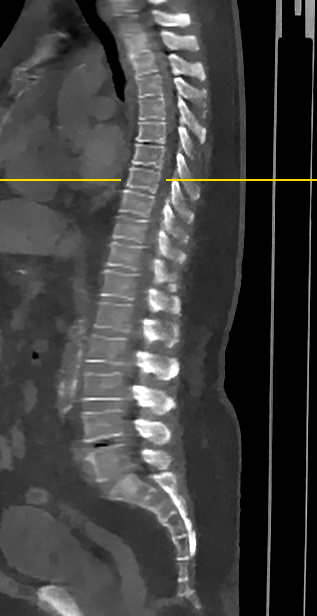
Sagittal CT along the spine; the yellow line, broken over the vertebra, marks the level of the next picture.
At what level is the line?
The line crosses the T8 vertebral body.
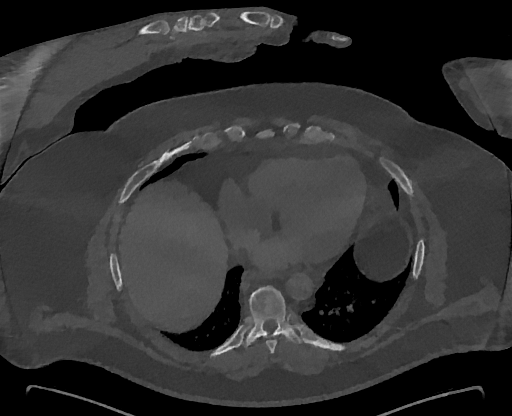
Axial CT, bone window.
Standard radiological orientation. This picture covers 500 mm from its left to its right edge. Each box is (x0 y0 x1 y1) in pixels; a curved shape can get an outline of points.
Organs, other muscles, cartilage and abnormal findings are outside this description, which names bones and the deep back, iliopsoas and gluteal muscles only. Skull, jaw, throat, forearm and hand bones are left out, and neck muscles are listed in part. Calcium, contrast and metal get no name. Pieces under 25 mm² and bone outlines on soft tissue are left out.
Part of T7 at (267 340 275 352). T8 at (244 287 300 347). The left rib 6 is at outline 380,157 399,166 410,182 411,193 401,187 388,169 383,167. The left rib 7 is at (414 239 424 276). Left rib 8: outline 296,324 302,325 323,340 345,347 342,350 332,350 306,342 291,325 and (287 315 292 322). The right rib 6 is at outline 158,159 163,161 159,167 143,179 128,198 120,202 121,192 127,180 138,169. The right rib 7 is at (109 254 120 290). Right rib 8: outline 247,318 251,325 241,343 225,352 209,356 212,351 225,343. Left paraspinal muscles: (277 340 323 365). The right paraspinal muscles are at (223 342 268 367).